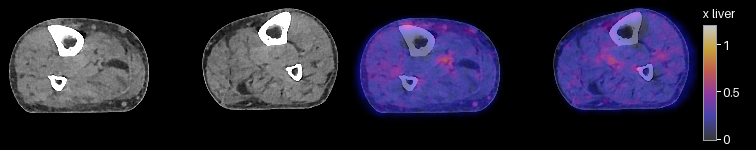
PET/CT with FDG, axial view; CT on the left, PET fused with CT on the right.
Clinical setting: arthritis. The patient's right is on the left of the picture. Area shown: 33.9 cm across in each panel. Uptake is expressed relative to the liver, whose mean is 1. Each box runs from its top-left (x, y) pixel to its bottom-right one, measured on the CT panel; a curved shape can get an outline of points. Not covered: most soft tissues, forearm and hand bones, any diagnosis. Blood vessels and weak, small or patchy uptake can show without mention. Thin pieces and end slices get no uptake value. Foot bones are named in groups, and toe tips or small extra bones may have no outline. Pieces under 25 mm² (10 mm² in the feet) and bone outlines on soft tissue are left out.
Lower legs.
Left fibula: (287, 63) to (303, 79). Right fibula: (49, 75) to (66, 90). The left tibia is at (259, 11) to (290, 45), mean uptake 0.2 times the liver's. Right tibia (49, 23) to (83, 56): mean uptake 0.1 times the liver's.